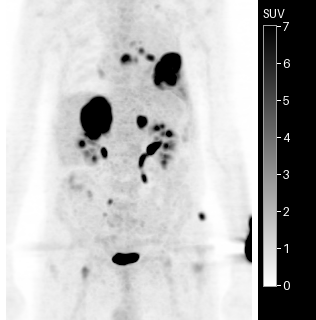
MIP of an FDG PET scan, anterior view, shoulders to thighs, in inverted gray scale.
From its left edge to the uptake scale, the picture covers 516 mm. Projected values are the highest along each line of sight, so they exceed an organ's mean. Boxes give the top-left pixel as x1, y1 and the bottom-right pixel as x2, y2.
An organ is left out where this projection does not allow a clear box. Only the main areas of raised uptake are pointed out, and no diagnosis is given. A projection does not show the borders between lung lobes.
The left adrenal gland is at x1=135 y1=113 x2=148 y2=135, projected value about SUV 6.3. Left kidney, x1=138 y1=116 x2=182 y2=173, peak above SUV 7, the top of the scale. Right kidney, x1=69 y1=112 x2=111 y2=170, peak above SUV 7, the top of the scale. Urinary bladder, x1=106 y1=244 x2=142 y2=270, peak above SUV 7, the top of the scale.
Increased uptake at the level of the pelvis, 26 cm left of the midline covers x1=243 y1=215 x2=251 y2=263 (peak above SUV 7, the top of the scale). Increased uptake in the chest, left of the midline covers x1=150 y1=51 x2=182 y2=90 (peak above SUV 7, the top of the scale). A focus of increased uptake lies in the chest, near the midline, at x1=118 y1=52 x2=138 y2=66; peak above SUV 7, the top of the scale. Focal uptake in the chest, left of the midline, at x1=143 y1=53 x2=155 y2=62: peak above SUV 7, the top of the scale. There is a focus of increased uptake in the chest, left of the midline (peak SUV 5.5 in this picture), at x1=137 y1=47 x2=143 y2=56.
Further increased uptake at x1=139 y1=172 x2=146 y2=183 and x1=198 y1=212 x2=204 y2=219 (brightest of these: peak above SUV 7, the top of the scale) lies outside the named organs, though on this projection it may overlap them. There is also increased uptake at x1=79 y1=95 x2=111 y2=141 on this projection (peak above SUV 7, the top of the scale).